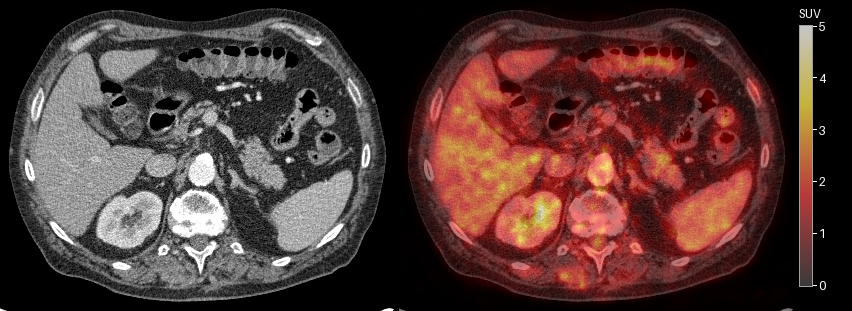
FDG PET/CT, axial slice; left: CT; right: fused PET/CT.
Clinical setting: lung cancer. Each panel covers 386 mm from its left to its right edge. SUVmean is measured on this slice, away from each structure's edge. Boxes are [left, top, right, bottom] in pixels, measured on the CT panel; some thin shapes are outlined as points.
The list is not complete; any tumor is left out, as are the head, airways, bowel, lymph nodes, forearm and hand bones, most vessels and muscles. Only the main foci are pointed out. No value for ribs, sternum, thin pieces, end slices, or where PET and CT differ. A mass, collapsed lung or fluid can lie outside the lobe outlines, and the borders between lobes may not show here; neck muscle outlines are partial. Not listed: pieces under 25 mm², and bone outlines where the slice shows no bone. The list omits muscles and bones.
Abdomen.
| Structure | Location | Uptake |
|---|---|---|
| left adrenal gland | [228, 167, 254, 194] | - |
| gallbladder | [92, 118, 100, 128] | - |
| right kidney | [97, 192, 162, 248] | SUVmean about 2.7, above the liver |
| liver | [34, 52, 152, 236] and [99, 49, 158, 81] | SUVmean about 2.2 |
| pancreas | [241, 135, 285, 189] and outline 198,103 219,107 219,111 198,115 188,123 187,131 180,135 175,134 184,113 | SUVmean about 1.9, similar to the liver |
| spleen | [268, 169, 353, 251] | SUVmean about 2.2, similar to the liver |
| stomach | [152, 89, 191, 111] | - |
| aorta | [188, 158, 214, 185] | SUVmean about 2.4, similar to the liver |
| inferior vena cava | [146, 153, 176, 175] | SUVmean about 1.9, similar to the liver |
| portal and splenic vein | outline 209,112 216,115 218,123 225,124 233,130 237,140 236,151 228,138 216,126 206,125 201,120 | - |
On PET there is increased uptake at [136, 204, 145, 221], in or next to the right kidney (peak SUV 4.7 in this picture).